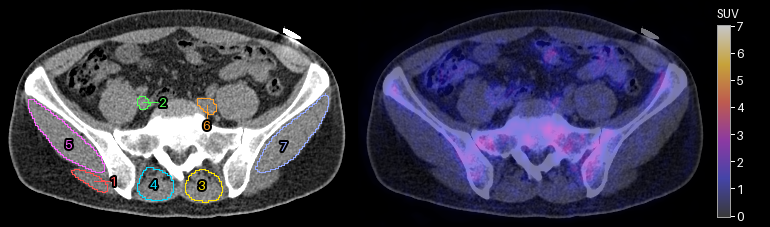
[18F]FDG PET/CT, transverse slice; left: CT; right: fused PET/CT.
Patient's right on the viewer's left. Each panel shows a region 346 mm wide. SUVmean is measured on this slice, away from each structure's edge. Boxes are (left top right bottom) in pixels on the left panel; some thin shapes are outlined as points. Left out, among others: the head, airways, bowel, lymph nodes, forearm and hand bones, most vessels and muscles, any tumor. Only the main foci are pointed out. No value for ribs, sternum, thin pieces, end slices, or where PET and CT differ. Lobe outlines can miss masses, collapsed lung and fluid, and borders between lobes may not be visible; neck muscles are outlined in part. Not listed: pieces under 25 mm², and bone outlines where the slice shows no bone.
Pelvis.
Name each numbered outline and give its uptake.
1: right gluteus maximus, SUVmean about 0.5
2: right iliac vein
3: left deep back muscles, SUVmean about 0.7
4: right deep back muscles, SUVmean about 0.7
5: right gluteus medius, SUVmean about 0.7
6: left iliac vein, SUVmean about 0.9
7: left gluteus medius, SUVmean about 0.5
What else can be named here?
Left iliac artery: (206 84 216 95)
Right iliac artery: (135 86 147 95)
Left gluteus maximus: (251 173 279 188)
Left iliopsoas: (215 79 302 126); SUVmean about 0.7
Right iliopsoas: (63 81 136 128); SUVmean about 0.8
Left ilium: outline 310,63 317,63 326,71 328,87 311,105 266,138 252,161 245,188 237,196 230,197 224,166 243,143 244,131 265,128 293,104 306,84; SUVmean about 1.3
Right ilium: outline 38,66 42,66 46,79 63,104 90,128 111,134 117,147 128,158 134,168 129,199 115,190 94,143 56,111 26,93 26,78; SUVmean about 1.4
Sacrum: (114 114 242 180); SUVmean about 1.9